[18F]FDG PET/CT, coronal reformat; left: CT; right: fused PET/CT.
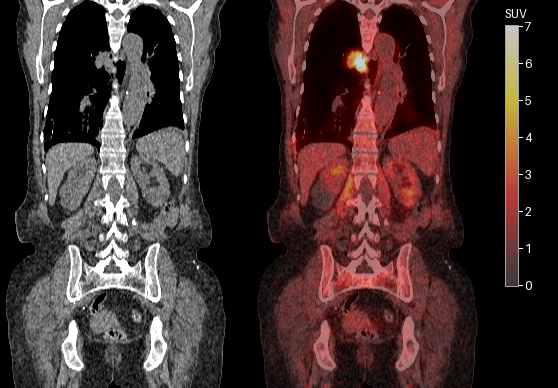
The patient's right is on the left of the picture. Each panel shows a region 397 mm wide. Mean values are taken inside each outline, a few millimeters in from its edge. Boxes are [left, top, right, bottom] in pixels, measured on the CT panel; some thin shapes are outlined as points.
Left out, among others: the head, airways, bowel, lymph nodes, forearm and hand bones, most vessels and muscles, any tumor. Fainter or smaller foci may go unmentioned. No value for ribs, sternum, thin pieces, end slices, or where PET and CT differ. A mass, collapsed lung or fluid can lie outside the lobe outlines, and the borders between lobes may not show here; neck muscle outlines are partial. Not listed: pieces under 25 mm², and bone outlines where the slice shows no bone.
The plane lies in the back part of the trunk.
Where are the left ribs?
At [144, 0, 157, 3] and [126, 15, 128, 21] and [167, 17, 173, 23] and [174, 36, 178, 42] and [177, 54, 180, 61] and [179, 71, 181, 80] and [180, 92, 182, 102] and [183, 114, 185, 121] and [186, 141, 188, 151] and [184, 174, 185, 183].
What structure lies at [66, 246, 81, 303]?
Right ilium, SUVmean 1.9.
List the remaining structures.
Aorta: [123, 34, 145, 125]; SUVmean 1.4
Left kidney: [130, 156, 169, 205]; SUVmean 2.3
Left gluteus medius: [158, 249, 176, 308]; SUVmean 1.0
Vertebrae (parts of 14 levels): [115, 0, 121, 3] and [101, 0, 135, 12] and [108, 17, 124, 31] and [109, 32, 122, 46] and [111, 47, 118, 51] and [107, 99, 120, 115] and [101, 116, 123, 132] and [99, 135, 125, 151] and [99, 154, 124, 171] and [116, 174, 123, 186] and [102, 176, 109, 188] and [94, 195, 129, 222] and [123, 214, 126, 224] and [101, 216, 104, 222] and [132, 219, 136, 224] and [106, 221, 120, 239] and [99, 234, 102, 241] and [123, 234, 126, 241] and outline 112,240 115,245 119,247 122,253 120,258 112,246 105,256 101,256 101,251 103,251 111,243 and [123, 251, 128, 258] and [96, 253, 98, 256] and [113, 255, 124, 265] and [99, 257, 110, 265]; SUVmean 2.2
Right psoas: [89, 176, 98, 200]
Left psoas: [127, 171, 137, 203]
Right deep back muscles: [83, 221, 103, 250] and [108, 0, 114, 3]
Right lower lobe: [43, 71, 110, 149]; SUVmean 0.7
Right ribs: [93, 0, 101, 3] and [63, 7, 68, 16] and [105, 13, 107, 20] and [55, 24, 60, 31] and [52, 41, 55, 50] and [50, 62, 53, 70] and [48, 84, 51, 95] and [43, 107, 47, 115] and [40, 131, 42, 141] and [42, 163, 44, 171] and [45, 195, 46, 200]
Sacrum: [79, 262, 146, 297]; SUVmean 2.1
Left ilium: [144, 244, 159, 301]; SUVmean 1.9
Liver: [45, 142, 93, 205]; SUVmean 1.8
Left scapula: outline 196,0 201,1 192,15 192,85 189,89 186,89 186,82 192,65 190,53 192,42 191,22 187,14 171,4 179,7 189,7; SUVmean 1.1
Left lower lobe: [132, 86, 183, 138]; SUVmean 0.6
Left upper lobe: [127, 7, 178, 96]; SUVmean 0.4
Left deep back muscles: [127, 242, 134, 246] and [124, 0, 129, 1]
Spleen: [135, 127, 184, 175]; SUVmean 1.7
Right hip bone: [61, 321, 82, 370]; SUVmean 1.4
Right gluteus medius: [52, 249, 68, 312]; SUVmean 1.1
Left gluteus maximus: [172, 277, 203, 387]; SUVmean 0.8
Right kidney: [60, 157, 95, 209]; SUVmean 1.5
Left hip bone: [144, 317, 166, 370]; SUVmean 1.4
Right scapula: outline 42,0 48,0 49,2 52,0 62,1 56,5 49,6 43,15 40,52 42,81 38,81 36,56 40,46 41,19 44,10; SUVmean 1.2
Right gluteus maximus: [23, 276, 53, 387]; SUVmean 0.8
Right upper lobe: [52, 2, 107, 91]; SUVmean 0.3
Focal uptake in the right lung field, at [94, 49, 115, 72]: peak above SUV 7, the top of the scale.